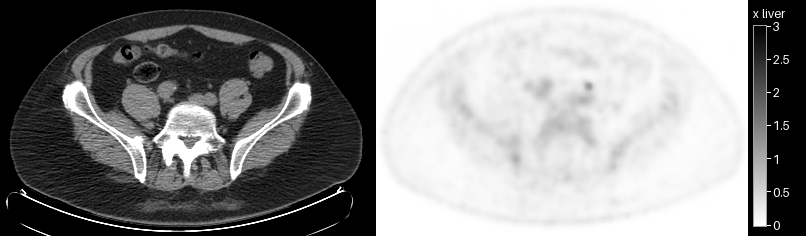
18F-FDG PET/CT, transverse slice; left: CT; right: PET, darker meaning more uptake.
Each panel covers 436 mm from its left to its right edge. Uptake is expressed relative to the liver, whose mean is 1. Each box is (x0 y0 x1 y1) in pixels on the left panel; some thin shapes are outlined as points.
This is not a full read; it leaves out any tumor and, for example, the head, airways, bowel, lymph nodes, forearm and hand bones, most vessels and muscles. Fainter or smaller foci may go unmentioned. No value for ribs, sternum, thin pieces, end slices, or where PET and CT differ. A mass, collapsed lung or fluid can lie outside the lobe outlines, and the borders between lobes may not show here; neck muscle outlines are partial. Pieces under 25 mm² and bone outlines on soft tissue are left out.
Pelvis.
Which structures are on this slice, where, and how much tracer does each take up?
[{"structure": "left iliac artery", "location": "(205 93 216 104)"}, {"structure": "right iliac artery", "location": "(158 81 175 95)", "uptake": "mean uptake 0.8 times the liver's"}, {"structure": "left iliac vein", "location": "(190 94 206 104)"}, {"structure": "right iliac vein", "location": "(162 96 170 101)"}, {"structure": "left deep back muscles", "location": "(196 159 227 189)", "uptake": "mean uptake 0.3 times the liver's"}, {"structure": "right deep back muscles", "location": "(149 158 183 189)", "uptake": "mean uptake 0.3 times the liver's"}, {"structure": "right gluteus maximus", "location": "(112 177 129 182)"}, {"structure": "left gluteus medius", "location": "(244 115 303 169)", "uptake": "mean uptake 0.2 times the liver's"}, {"structure": "right gluteus medius", "location": "(70 114 130 170)", "uptake": "mean uptake 0.3 times the liver's"}, {"structure": "left psoas", "location": "(218 80 249 116)", "uptake": "mean uptake 0.2 times the liver's"}, {"structure": "left iliacus", "location": "outline 284,96 284,103 274,116 249,134 240,135 240,130 249,121 275,106"}, {"structure": "right psoas", "location": "(123 85 158 121)", "uptake": "mean uptake 0.2 times the liver's"}, {"structure": "right iliacus", "location": "outline 95,105 105,112 115,113 127,120 134,127 135,133 126,134 106,122", "uptake": "mean uptake 0.3 times the liver's"}, {"structure": "left ilium", "location": "outline 297,83 309,87 310,99 306,108 261,136 248,150 239,173 233,179 231,160 236,144 272,121 283,109 291,88", "uptake": "mean uptake 0.5 times the liver's"}, {"structure": "right ilium", "location": "outline 75,82 81,83 85,88 90,105 102,121 130,138 140,139 145,159 142,182 135,176 129,153 115,137 65,106 64,90", "uptake": "mean uptake 0.5 times the liver's"}, {"structure": "vertebra", "location": "(154 106 223 175)", "uptake": "mean uptake 0.7 times the liver's"}]